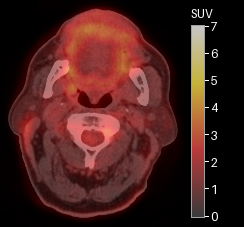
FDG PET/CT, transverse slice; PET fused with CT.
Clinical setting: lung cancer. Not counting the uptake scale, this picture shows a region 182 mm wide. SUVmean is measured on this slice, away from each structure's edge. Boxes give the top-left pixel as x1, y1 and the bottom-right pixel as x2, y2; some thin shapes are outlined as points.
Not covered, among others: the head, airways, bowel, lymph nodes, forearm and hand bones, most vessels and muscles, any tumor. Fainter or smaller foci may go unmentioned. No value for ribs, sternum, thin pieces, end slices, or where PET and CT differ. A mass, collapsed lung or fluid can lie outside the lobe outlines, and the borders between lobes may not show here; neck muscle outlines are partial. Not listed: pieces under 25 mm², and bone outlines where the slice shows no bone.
Level of the upper cervical spine.
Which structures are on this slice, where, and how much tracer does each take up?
Cervical vertebra: x1=68 y1=113 x2=118 y2=167; SUVmean 1.8
There is a focus of increased uptake at the level of the upper neck, over 4 cm in front of the spine, near the midline (peak SUV 3.7 in this picture), at x1=82 y1=26 x2=94 y2=32.